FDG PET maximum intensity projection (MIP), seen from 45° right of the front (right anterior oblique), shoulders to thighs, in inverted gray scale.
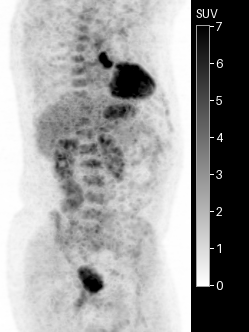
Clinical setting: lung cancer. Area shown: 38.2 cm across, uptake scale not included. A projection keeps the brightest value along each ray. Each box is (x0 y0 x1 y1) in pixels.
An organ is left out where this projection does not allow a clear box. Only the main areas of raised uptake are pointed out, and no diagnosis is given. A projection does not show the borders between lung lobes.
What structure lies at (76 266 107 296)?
Bladder, peak above the display maximum of SUV 7.
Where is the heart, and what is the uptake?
At (80 56 157 108); peak above the display maximum of SUV 7.
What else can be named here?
Right kidney: (48 129 87 188); SUV up to 6.3 here
Liver: (33 92 142 168); around SUV 3.1 as projected
Left kidney: (93 127 133 185); SUV up to 6.8 here
A focus of increased uptake lies in the left lung field, in or next to the lower lobe of the left lung, at (95 50 114 70); peak above the display maximum of SUV 7. There is a focus of increased uptake over the spine (SUV up to 6.1 here), at (84 158 101 168). Focal uptake over the spine, at (79 142 98 155): SUV up to 5.4 here. Focal uptake in the chest, near the midline, at (91 38 102 50): SUV up to 5.1 here. A focus of increased uptake lies over the spine, at (76 67 84 74); SUV up to 5.0 here. Focal uptake over the spine, at (80 117 89 125): SUV up to 4.9 here.
Further increased uptake at (66 194 83 209) and (65 179 76 195) (brightest of these: SUV up to 5.1 here) lies outside the named organs, though on this projection it may overlap them.